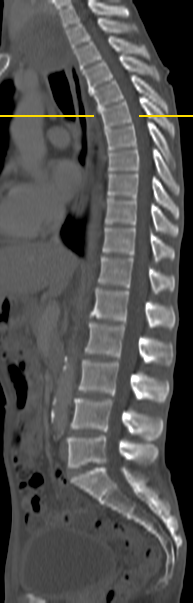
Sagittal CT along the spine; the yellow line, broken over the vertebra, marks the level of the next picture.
Level: T6.
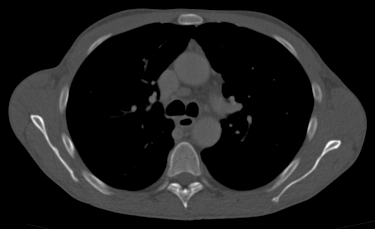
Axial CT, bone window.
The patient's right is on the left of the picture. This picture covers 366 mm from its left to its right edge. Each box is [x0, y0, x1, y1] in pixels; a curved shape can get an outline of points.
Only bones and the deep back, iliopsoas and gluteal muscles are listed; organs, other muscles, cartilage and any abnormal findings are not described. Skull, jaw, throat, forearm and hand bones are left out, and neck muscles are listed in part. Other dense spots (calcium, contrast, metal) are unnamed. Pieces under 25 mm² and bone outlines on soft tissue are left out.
[{"structure": "T6 vertebra", "location": "[169, 141, 198, 176] and [167, 184, 201, 206]"}, {"structure": "left 3rd rib", "location": "[275, 37, 297, 57]"}, {"structure": "left 4th rib", "location": "[312, 84, 322, 102]"}, {"structure": "left 5th rib", "location": "[307, 118, 315, 140]"}, {"structure": "left 6th rib", "location": "[267, 160, 298, 191]"}, {"structure": "right 3rd rib", "location": "[87, 35, 109, 54]"}, {"structure": "right 4th rib", "location": "[59, 87, 68, 112]"}, {"structure": "right 5th rib", "location": "[62, 135, 74, 157]"}, {"structure": "right 6th rib", "location": "[84, 172, 112, 194]"}, {"structure": "right 7th rib", "location": "[159, 175, 168, 189]"}, {"structure": "sternum", "location": "[178, 13, 202, 24]"}, {"structure": "left scapula", "location": "outline 333,139 340,141 339,146 324,154 310,173 289,186 276,201 273,201 272,199 289,183 305,174 313,166 326,143"}, {"structure": "right scapula", "location": "outline 33,114 43,119 49,140 72,169 76,180 33,123 31,119"}, {"structure": "left deep back muscles", "location": "[190, 192, 221, 211]"}, {"structure": "right deep back muscles", "location": "[152, 194, 180, 213]"}]